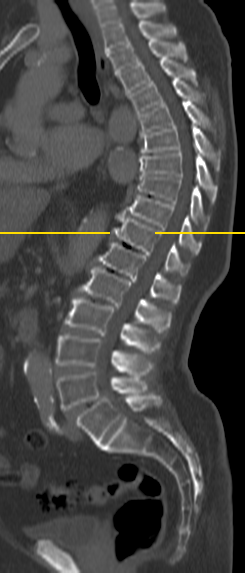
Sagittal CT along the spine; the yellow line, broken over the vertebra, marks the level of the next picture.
The slice is at T11.
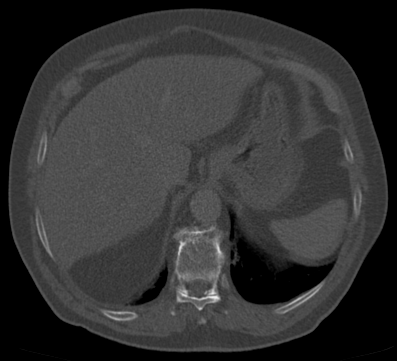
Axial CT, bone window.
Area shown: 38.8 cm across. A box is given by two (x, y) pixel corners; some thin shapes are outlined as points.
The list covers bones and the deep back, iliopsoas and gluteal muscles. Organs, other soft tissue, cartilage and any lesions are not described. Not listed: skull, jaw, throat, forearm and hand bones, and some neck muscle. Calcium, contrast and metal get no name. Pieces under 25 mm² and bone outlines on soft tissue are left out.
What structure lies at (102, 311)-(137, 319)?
Right 10th rib.
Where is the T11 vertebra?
At (174, 228)-(224, 293) and (178, 285)-(186, 292).
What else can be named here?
Left 10th rib: outline (322, 282) (320, 289) (306, 301) (301, 302) (287, 312) (274, 312) (281, 306) (287, 305) (309, 293)
Part of T10: (176, 291)-(220, 309) and (170, 305)-(175, 315)
Left deep back muscles: (208, 305)-(263, 330)
Left 9th rib: (355, 188)-(361, 218)
Right deep back muscles: (139, 306)-(193, 332)
Right 9th rib: (36, 209)-(53, 259)
Right 8th rib: (37, 134)-(46, 165)
Left 8th rib: (344, 142)-(352, 162)
Left 11th rib: (222, 276)-(225, 284)